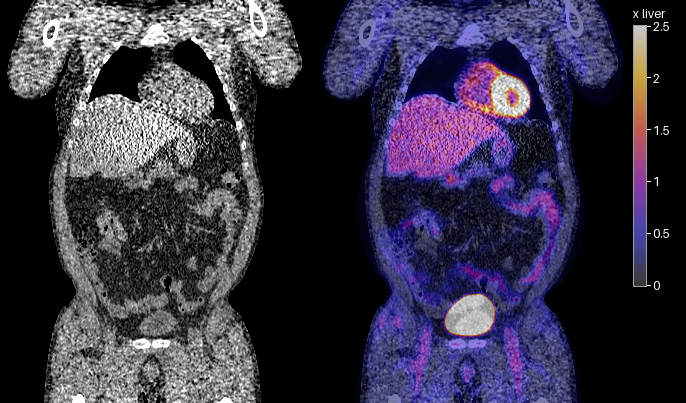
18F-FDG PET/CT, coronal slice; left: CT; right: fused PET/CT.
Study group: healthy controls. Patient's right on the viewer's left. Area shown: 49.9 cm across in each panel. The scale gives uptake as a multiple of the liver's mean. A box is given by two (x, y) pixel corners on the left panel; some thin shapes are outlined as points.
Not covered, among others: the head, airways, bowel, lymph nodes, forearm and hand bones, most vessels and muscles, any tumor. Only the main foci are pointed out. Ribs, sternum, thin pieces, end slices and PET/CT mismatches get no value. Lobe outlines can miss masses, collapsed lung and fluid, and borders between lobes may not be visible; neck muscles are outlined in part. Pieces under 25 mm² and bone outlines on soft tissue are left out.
The plane lies in the front part of the trunk.
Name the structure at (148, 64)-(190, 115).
Right ventricle, mean uptake 1.2 times the liver's.
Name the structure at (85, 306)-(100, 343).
Right iliopsoas, mean uptake 0.3 times the liver's.
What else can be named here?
Right pubic bone near the pubic tubercle: (132, 339)-(149, 348); mean uptake 0.8 times the liver's
Stomach: (175, 135)-(195, 168) and (123, 174)-(142, 188); mean uptake 0.7 times the liver's
Urinary bladder: (139, 311)-(174, 335); peak over 2.5 x liver, where the scale ends
Left ribs: (191, 37)-(197, 41) and (206, 53)-(210, 58) and (216, 66)-(220, 74) and (223, 84)-(227, 91) and (230, 103)-(234, 109) and (236, 122)-(241, 128) and (242, 141)-(244, 148)
Right femur: (72, 394)-(84, 402)
Left external iliac or femoral artery: (195, 327)-(201, 349)
Left ventricle: (184, 84)-(208, 112); mean uptake 2.1 times the liver's
Liver: (70, 95)-(188, 178); mean uptake on this slice 1.0 times the whole liver's mean
Left femoral vein: (187, 331)-(196, 349); mean uptake 0.7 times the liver's
Sternum: (141, 25)-(168, 44)
Right upper lobe: (101, 48)-(149, 71); mean uptake 0.2 times the liver's
Right middle lobe: (89, 72)-(144, 102); mean uptake 0.2 times the liver's
Left femur: (219, 397)-(231, 402)
Left iliopsoas: (206, 311)-(218, 342); mean uptake 0.3 times the liver's
Right femoral vein: (106, 331)-(115, 351); mean uptake 0.8 times the liver's
Right external iliac or femoral artery: (104, 325)-(109, 348)
Myocardium: outline (191, 76) (203, 82) (213, 97) (213, 106) (206, 115) (185, 116) (179, 109) (177, 103) (179, 86) (181, 82); over 2.5 x liver, where the scale ends
Left humerus: (249, 0)-(265, 37); mean uptake 0.3 times the liver's
Right ribs: (115, 42)-(121, 47) and (104, 56)-(108, 62) and (94, 69)-(99, 75) and (87, 85)-(91, 91) and (80, 103)-(84, 109) and (73, 119)-(78, 125) and (69, 141)-(72, 146)
Left pubic bone near the pubic tubercle: (153, 339)-(168, 348)
Pancreas: (141, 163)-(177, 190); mean uptake 0.5 times the liver's
Right humerus: (43, 19)-(58, 47); mean uptake 0.3 times the liver's
Left upper lobe: outline (187, 41) (200, 48) (207, 57) (207, 61) (213, 67) (221, 85) (224, 100) (229, 108) (233, 120) (232, 124) (225, 119) (213, 116) (215, 101) (208, 85) (175, 63) (175, 48); mean uptake 0.2 times the liver's
Increased uptake in or close to the urinary bladder lies at (129, 295)-(177, 335); peak over 2.5 x liver, where the scale ends. The bladder's area of uptake on PET is larger than its outline on the CT.